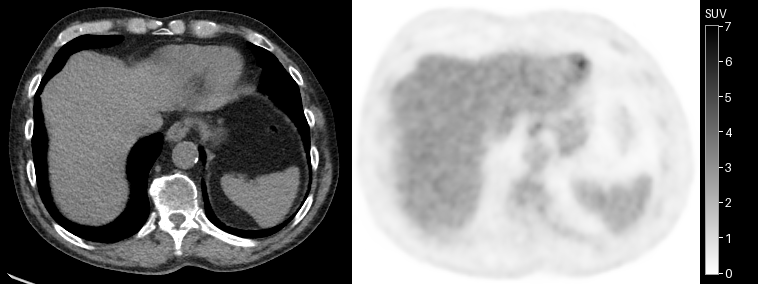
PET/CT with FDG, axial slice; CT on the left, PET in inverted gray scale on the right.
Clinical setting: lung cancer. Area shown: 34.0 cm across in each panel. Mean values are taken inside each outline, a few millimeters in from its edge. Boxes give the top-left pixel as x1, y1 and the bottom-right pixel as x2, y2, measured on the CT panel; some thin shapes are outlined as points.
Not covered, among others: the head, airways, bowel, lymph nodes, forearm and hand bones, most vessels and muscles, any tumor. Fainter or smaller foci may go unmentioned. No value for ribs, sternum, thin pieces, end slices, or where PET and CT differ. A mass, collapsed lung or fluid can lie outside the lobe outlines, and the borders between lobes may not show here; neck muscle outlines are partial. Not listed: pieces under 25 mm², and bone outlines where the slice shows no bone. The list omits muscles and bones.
Level of the lung bases and upper abdomen.
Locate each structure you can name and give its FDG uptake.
[{"structure": "liver", "location": "x1=42 y1=50 x2=201 y2=225", "uptake": "mean SUV 2.6"}, {"structure": "lower lobe of the left lung", "location": "outline 288,89 299,92 302,113 309,126 309,154 300,127 271,96 273,92 and outline 202,184 210,211 223,226 230,227 234,231 255,232 269,231 286,223 279,230 265,236 246,237 223,230 206,214"}, {"structure": "lower lobe of the right lung", "location": "outline 43,78 45,82 38,97 45,144 42,155 45,185 56,213 69,223 98,229 121,217 133,197 134,183 128,171 131,152 145,138 161,134 161,148 147,172 145,191 149,213 130,236 112,242 77,236 60,225 43,203 33,156 34,103", "uptake": "mean SUV 0.8, well below the liver"}, {"structure": "middle lobe of the right lung", "location": "outline 82,35 113,35 116,40 110,45 76,49 46,80 43,77 57,52"}, {"structure": "upper lobe of the left lung", "location": "x1=251 y1=44 x2=298 y2=93", "uptake": "mean SUV 0.5, well below the liver"}, {"structure": "spleen", "location": "x1=220 y1=167 x2=299 y2=226", "uptake": "mean SUV 1.8, below the liver"}, {"structure": "stomach with its contents", "location": "x1=210 y1=126 x2=225 y2=143"}, {"structure": "heart muscle", "location": "x1=205 y1=48 x2=243 y2=94"}, {"structure": "left ventricle", "location": "x1=221 y1=54 x2=237 y2=73"}, {"structure": "right ventricle", "location": "x1=157 y1=45 x2=219 y2=85", "uptake": "mean SUV 1.8, below the liver"}, {"structure": "aorta", "location": "x1=173 y1=141 x2=198 y2=168", "uptake": "mean SUV 1.7, below the liver"}, {"structure": "IVC", "location": "x1=136 y1=117 x2=162 y2=134", "uptake": "mean SUV 2.2, below the liver"}]